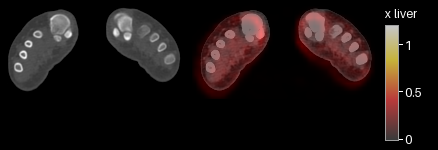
PET/CT with FDG, axial view (bone window); left: CT; right: fused PET/CT.
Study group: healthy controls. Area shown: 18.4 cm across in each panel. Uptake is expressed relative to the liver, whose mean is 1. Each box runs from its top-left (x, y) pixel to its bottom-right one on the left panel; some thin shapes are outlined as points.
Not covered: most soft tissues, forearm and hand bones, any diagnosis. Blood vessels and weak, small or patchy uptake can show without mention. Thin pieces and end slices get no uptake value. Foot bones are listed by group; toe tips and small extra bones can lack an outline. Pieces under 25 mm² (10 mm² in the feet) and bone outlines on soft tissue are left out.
The slice passes through the ankles or feet.
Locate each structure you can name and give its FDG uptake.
On this slice:
- Left metatarsal bones: (113, 12) to (133, 39) and (138, 25) to (166, 51) and (164, 53) to (174, 64); mean uptake 0.1 times the liver's
- Right metatarsal bones: (49, 13) to (71, 40) and outline (36, 30) (41, 30) (43, 35) (33, 40) (32, 45) (27, 50) (26, 58) (22, 61) (22, 71) (16, 72) (14, 64) (20, 59) (19, 53) (24, 47) (25, 41) (30, 39); mean uptake 0.2 times the liver's